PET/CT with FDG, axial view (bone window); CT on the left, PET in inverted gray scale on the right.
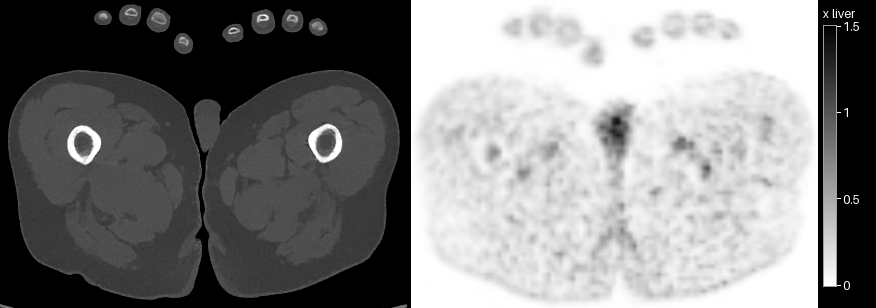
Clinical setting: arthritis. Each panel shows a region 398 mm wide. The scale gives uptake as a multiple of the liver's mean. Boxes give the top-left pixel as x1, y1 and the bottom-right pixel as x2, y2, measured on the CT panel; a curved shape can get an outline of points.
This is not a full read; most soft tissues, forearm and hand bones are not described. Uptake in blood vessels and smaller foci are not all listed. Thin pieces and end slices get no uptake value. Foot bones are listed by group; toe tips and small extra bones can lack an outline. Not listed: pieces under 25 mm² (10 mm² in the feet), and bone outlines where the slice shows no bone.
Thigh level.
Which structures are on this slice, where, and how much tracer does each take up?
On this slice:
Left gluteus maximus: x1=291 y1=211 x2=333 y2=258; about 0.2 x liver
Right gluteus maximus: x1=76 y1=222 x2=128 y2=260; about 0.2 x liver
Left femur: x1=307 y1=121 x2=343 y2=162; about 0.3 x liver
Right femur: x1=66 y1=123 x2=102 y2=163; about 0.3 x liver
A focus of increased uptake lies between the thighs, at x1=189 y1=115 x2=216 y2=146; up to 1.4 x liver.